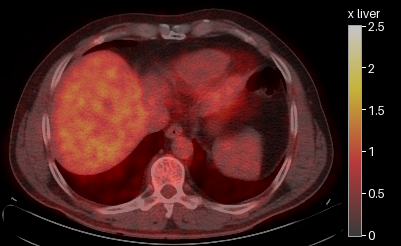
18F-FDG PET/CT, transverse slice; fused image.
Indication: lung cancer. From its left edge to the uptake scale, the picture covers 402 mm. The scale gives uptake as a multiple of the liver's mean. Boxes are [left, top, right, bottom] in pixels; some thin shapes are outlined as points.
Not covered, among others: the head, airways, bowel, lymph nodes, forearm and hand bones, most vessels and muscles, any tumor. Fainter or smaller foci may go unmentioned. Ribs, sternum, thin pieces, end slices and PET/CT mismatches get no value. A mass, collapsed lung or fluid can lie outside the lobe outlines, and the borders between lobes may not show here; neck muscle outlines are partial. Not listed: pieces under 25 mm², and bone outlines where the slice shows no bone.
Level of the lung bases and upper abdomen.
[{"structure": "liver", "location": "[50, 51, 164, 174]", "uptake": "mean uptake on this slice 1.0 times the whole liver's mean"}, {"structure": "left lower lobe", "location": "outline 193,142 204,152 205,168 221,178 260,181 275,171 274,177 263,191 245,200 216,200 199,186 191,172", "uptake": "mean uptake 0.4 times the liver's"}, {"structure": "right lower lobe", "location": "outline 159,132 163,134 163,143 146,162 137,191 128,200 118,204 102,204 89,200 74,191 60,172 59,166 70,174 80,176 106,173 122,164 144,139", "uptake": "mean uptake 0.5 times the liver's"}, {"structure": "right middle lobe", "location": "[91, 43, 110, 50] and [114, 41, 131, 43]"}, {"structure": "spleen", "location": "[212, 130, 261, 178]", "uptake": "mean uptake 0.6 times the liver's"}, {"structure": "stomach", "location": "[210, 121, 218, 129]"}, {"structure": "right ventricle", "location": "[170, 50, 228, 91]", "uptake": "mean uptake 0.6 times the liver's"}, {"structure": "aorta", "location": "[171, 137, 192, 157]", "uptake": "mean uptake 0.7 times the liver's"}, {"structure": "inferior vena cava", "location": "[142, 106, 168, 133]", "uptake": "mean uptake 0.7 times the liver's"}, {"structure": "left deep back muscles", "location": "[174, 206, 218, 225]", "uptake": "mean uptake 0.3 times the liver's"}, {"structure": "right deep back muscles", "location": "[125, 206, 164, 225]", "uptake": "mean uptake 0.4 times the liver's"}, {"structure": "sternum", "location": "[162, 29, 184, 39]"}, {"structure": "vertebrae (parts of two levels)", "location": "[141, 157, 196, 210] and [164, 204, 172, 213]", "uptake": "mean uptake 0.8 times the liver's"}, {"structure": "right ribs", "location": "[51, 58, 68, 88] and [43, 116, 49, 144] and [50, 164, 70, 195] and [147, 185, 151, 190] and outline 141,195 144,198 137,208 112,213 100,211 105,208 123,205"}, {"structure": "left ribs", "location": "[273, 55, 290, 82] and [291, 106, 296, 136] and [273, 159, 290, 191] and outline 194,195 217,205 239,206 250,203 252,206 240,213 225,212 199,203"}]